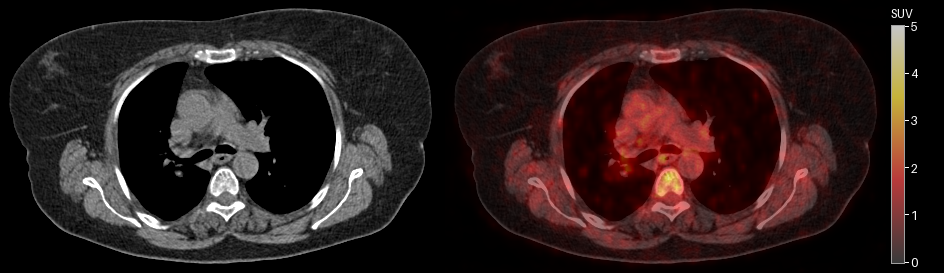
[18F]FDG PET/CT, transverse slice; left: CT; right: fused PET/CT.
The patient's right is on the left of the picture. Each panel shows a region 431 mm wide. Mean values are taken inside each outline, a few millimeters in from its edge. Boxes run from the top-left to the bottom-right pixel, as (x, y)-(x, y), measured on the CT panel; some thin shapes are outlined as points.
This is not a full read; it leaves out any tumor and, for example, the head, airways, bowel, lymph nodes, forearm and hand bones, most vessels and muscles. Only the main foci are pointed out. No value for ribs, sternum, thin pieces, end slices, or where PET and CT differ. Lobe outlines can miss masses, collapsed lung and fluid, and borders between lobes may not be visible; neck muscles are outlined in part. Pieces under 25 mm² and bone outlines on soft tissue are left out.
Chest.
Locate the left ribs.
At (281, 54)-(323, 85) and (334, 129)-(340, 168) and (309, 186)-(327, 208).
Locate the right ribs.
At (114, 77)-(143, 120) and (117, 169)-(129, 199) and (137, 212)-(168, 228).
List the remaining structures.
Pulmonary artery: (212, 97)-(268, 150); SUVmean 1.4
Right deep back muscles: (191, 214)-(223, 234); SUVmean 0.5
Left deep back muscles: (232, 211)-(263, 230); SUVmean 0.7
Right upper lobe: (118, 63)-(208, 219); SUVmean 0.5
Left upper lobe: (206, 58)-(334, 162); SUVmean 0.4
Aorta: (178, 92)-(213, 127) and (232, 151)-(259, 179); SUVmean 1.6
Vertebra: (210, 170)-(238, 196) and (205, 202)-(244, 219); SUVmean 2.5
Sternum: (204, 49)-(234, 62)
Left scapula: (313, 169)-(362, 228)
Left lower lobe: (246, 152)-(328, 213); SUVmean 0.5
Right scapula: (83, 177)-(139, 225)